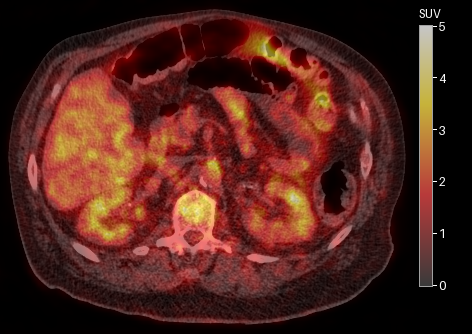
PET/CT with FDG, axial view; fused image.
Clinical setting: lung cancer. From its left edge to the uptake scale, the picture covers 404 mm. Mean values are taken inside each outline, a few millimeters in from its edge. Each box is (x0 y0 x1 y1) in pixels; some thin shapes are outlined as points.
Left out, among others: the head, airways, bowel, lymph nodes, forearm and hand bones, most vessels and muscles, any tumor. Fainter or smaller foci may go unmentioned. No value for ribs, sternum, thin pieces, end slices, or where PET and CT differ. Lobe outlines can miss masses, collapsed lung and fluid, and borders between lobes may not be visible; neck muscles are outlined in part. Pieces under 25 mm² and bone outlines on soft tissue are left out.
Abdominal level.
[{"structure": "left kidney", "location": "(241 181 314 242)", "uptake": "mean SUV 2.6"}, {"structure": "right kidney", "location": "(77 187 132 245)", "uptake": "mean SUV 2.9"}, {"structure": "liver", "location": "(41 67 145 209)", "uptake": "mean SUV 2.4"}, {"structure": "pancreas", "location": "(169 106 197 145)", "uptake": "mean SUV 1.7"}, {"structure": "aorta", "location": "(198 164 220 186)", "uptake": "mean SUV 2.2"}, {"structure": "IVC", "location": "(158 156 183 175)", "uptake": "mean SUV 1.7"}, {"structure": "left paraspinal muscles", "location": "(200 252 283 294)", "uptake": "mean SUV 0.8"}, {"structure": "right paraspinal muscles", "location": "(107 252 185 288)", "uptake": "mean SUV 0.8"}, {"structure": "right psoas muscle", "location": "(160 220 168 229)"}, {"structure": "vertebra", "location": "(157 190 229 252)", "uptake": "mean SUV 2.8"}, {"structure": "right ribs", "location": "(29 153 36 188) and (72 243 97 260) and (133 247 146 254)"}, {"structure": "left ribs", "location": "(361 141 371 175) and (329 226 351 248) and (249 255 279 262)"}]
Increased uptake in or close to the left kidney lies at (290 193 299 202); SUV up to 4.6 here.
There is also increased uptake at (261 44 271 55) (SUV up to 4.4 here), outside the named organs.